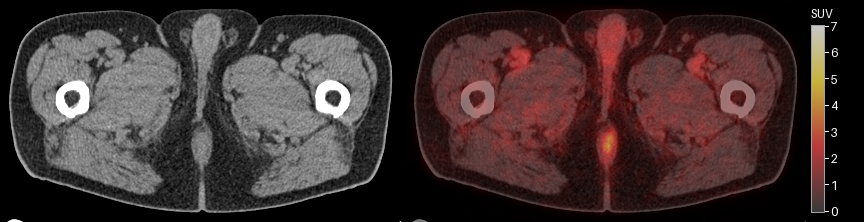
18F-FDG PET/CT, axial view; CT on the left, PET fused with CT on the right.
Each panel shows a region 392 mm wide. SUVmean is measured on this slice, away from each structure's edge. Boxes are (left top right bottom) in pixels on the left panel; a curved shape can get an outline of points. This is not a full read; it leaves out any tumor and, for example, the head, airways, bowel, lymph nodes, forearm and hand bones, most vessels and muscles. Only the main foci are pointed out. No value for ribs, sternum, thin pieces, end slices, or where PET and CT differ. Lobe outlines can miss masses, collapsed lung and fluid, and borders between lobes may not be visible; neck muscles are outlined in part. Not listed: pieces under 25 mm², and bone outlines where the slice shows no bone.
Upper thighs.
Left gluteus maximus, (259 128 347 192), SUVmean about 0.8. Right gluteus maximus, (53 130 156 190), SUVmean about 0.8. The left femur is at (315 80 349 117), SUVmean about 0.9. The right femur is at (55 80 89 117), SUVmean about 0.9.